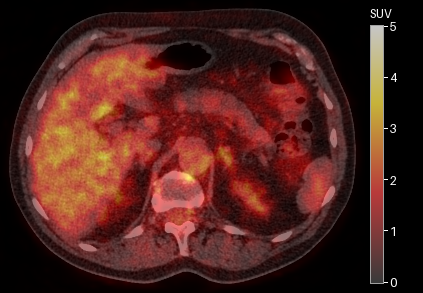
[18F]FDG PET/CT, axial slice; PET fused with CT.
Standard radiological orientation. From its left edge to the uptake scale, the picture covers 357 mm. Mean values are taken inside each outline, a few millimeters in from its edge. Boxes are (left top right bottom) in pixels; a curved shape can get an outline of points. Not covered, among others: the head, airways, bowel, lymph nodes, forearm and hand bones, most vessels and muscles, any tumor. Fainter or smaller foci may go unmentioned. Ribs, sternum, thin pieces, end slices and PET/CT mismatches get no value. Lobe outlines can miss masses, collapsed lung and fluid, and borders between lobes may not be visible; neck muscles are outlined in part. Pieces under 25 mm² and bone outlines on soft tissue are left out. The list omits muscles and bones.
Abdomen.
Left adrenal: (223 152 236 169). Right adrenal at (132 153 149 171). The left kidney is at (237 184 262 208). The liver is at (29 44 166 237), mean SUV 2.2. Pancreas: outline 187,90 214,90 231,97 238,106 251,113 268,133 271,143 267,146 255,139 241,118 232,112 221,114 197,108 178,109 175,101. The spleen is at (295 157 333 213), mean SUV 1.4, below the liver. The stomach with its contents is at (146 40 217 86), mean SUV 0.4, well below the liver. The aorta is at (178 143 209 174), mean SUV 2.1, similar to the liver. IVC (137 138 160 154): mean SUV 1.5, below the liver. Portal or splenic vein: (103 121 125 137) and (258 155 268 166).